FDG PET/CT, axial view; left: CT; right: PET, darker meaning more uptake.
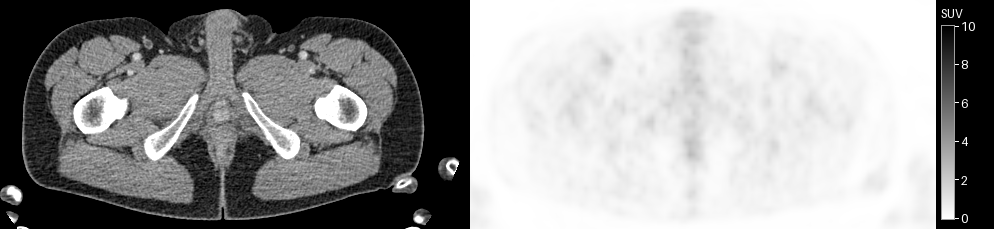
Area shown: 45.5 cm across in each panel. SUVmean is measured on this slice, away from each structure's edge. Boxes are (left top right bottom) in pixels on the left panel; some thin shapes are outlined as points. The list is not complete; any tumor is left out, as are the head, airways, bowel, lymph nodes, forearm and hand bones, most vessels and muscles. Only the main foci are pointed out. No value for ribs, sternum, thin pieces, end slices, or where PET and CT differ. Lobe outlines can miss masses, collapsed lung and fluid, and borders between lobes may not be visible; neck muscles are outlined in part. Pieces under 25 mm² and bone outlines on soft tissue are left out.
Pelvis.
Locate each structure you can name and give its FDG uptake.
[{"structure": "left gluteus maximus", "location": "(256 143 377 199)", "uptake": "SUVmean 0.5"}, {"structure": "right gluteus maximus", "location": "(62 141 191 201)", "uptake": "SUVmean 0.5"}, {"structure": "left iliopsoas", "location": "(318 80 329 90)"}, {"structure": "left inferior pubic (ischiopubic) ramus and ischium", "location": "outline 244,92 255,101 265,117 297,135 298,150 294,156 282,157 276,151 245,108", "uptake": "SUVmean 0.9"}, {"structure": "right inferior pubic (ischiopubic) ramus and ischium", "location": "outline 193,95 197,95 197,100 186,124 171,147 157,159 152,159 145,151 145,140 171,125", "uptake": "SUVmean 0.8"}, {"structure": "left femur", "location": "(315 86 366 130)", "uptake": "SUVmean 0.8"}, {"structure": "right femur", "location": "(73 87 126 133)", "uptake": "SUVmean 0.9"}]